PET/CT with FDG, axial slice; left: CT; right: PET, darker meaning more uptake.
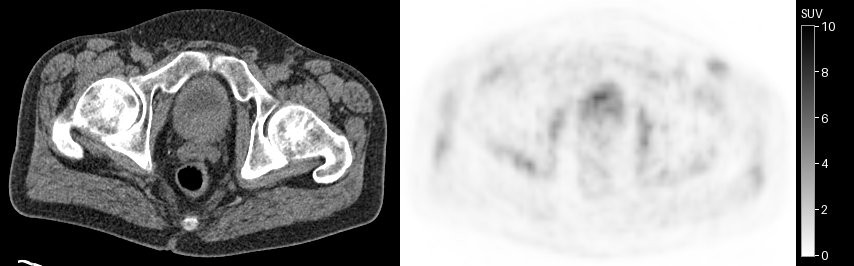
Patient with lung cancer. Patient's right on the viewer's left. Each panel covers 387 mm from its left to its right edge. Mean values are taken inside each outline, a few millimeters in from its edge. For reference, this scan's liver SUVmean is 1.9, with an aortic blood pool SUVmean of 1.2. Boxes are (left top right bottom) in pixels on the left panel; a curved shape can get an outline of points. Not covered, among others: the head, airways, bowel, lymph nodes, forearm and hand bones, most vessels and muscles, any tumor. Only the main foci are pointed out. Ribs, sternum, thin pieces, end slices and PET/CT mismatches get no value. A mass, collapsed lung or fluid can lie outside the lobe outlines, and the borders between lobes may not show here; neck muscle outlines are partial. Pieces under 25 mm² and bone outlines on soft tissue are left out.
Pelvic level.
Urinary bladder, (173 75 230 142), peak SUV 6.5 in this picture. Left femoral artery at (280 68 288 79). Right femoral artery at (131 49 141 59). Left femoral vein at (266 65 281 81). Right femoral vein at (140 52 152 65). Left gluteus maximus, (209 179 358 238), SUVmean 0.8. Right gluteus maximus (31 152 161 227): SUVmean 0.7. Right gluteus medius: (43 112 51 141). The left iliopsoas is at (293 82 332 119), SUVmean 1.6. Right iliopsoas, (92 52 124 70), SUVmean 1.4. Left acetabulum, ischium and pubic bone outline 220,55 245,61 252,77 276,101 276,107 263,122 263,135 271,137 285,154 285,166 252,179 241,175 257,118 257,102 254,98 238,100 235,97 227,79 212,67: SUVmean 1.0. Right hip bone, outline 181,51 200,51 206,55 208,64 173,92 160,90 154,94 148,131 151,162 148,172 127,155 111,149 103,137 140,120 143,102 129,84 129,79 159,70, SUVmean 1.1. Coccyx or lowest sacrum at (183 217 197 229). Left femur (267 104 351 182): SUVmean 0.6. The right femur is at (52 77 138 157), SUVmean 0.7.
Increased uptake in or close to the urinary bladder lies at (187 90 212 108) and (206 108 214 110); brightest of these: peak SUV 6.5 in this picture.